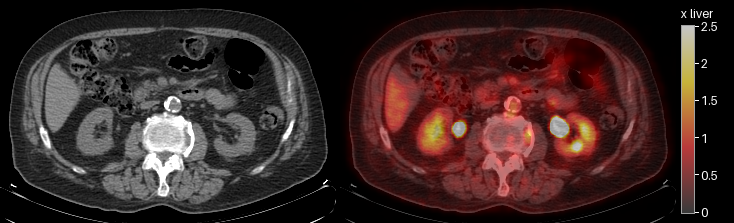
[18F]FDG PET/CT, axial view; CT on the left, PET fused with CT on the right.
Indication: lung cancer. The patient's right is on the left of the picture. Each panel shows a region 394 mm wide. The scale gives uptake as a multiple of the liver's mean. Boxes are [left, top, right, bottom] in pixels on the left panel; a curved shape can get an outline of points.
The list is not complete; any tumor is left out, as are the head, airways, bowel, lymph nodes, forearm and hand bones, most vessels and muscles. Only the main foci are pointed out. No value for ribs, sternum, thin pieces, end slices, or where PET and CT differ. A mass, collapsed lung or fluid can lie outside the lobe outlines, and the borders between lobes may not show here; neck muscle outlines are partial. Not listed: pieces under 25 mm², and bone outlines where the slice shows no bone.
Abdomen.
| Structure | Location | Uptake |
|---|---|---|
| left kidney | [214, 113, 256, 157] | mean uptake 1.5 times the liver's |
| right kidney | [76, 107, 112, 154] | mean uptake 1.2 times the liver's |
| liver | [44, 63, 80, 131] | mean uptake on this slice 0.9 times the whole liver's mean |
| pancreas | [143, 80, 161, 91] | - |
| aorta | [164, 96, 180, 111] | mean uptake 1.1 times the liver's |
| inferior vena cava | [141, 100, 156, 108] | - |
| left deep back muscles | [170, 168, 219, 200] | mean uptake 0.5 times the liver's |
| right deep back muscles | [105, 168, 155, 198] | mean uptake 0.5 times the liver's |
| left psoas | [194, 128, 205, 158] | - |
| right psoas | [125, 125, 138, 157] | mean uptake 0.4 times the liver's |
| vertebrae (parts of two levels) | [142, 153, 154, 168] and [171, 155, 183, 170] and [150, 159, 175, 195] | - |
| right ribs | [41, 133, 49, 148] and [73, 168, 84, 173] | - |
| left rib | [252, 167, 262, 173] | - |
Increased uptake in or close to the left kidney lies at [210, 116, 228, 137], [232, 141, 241, 150] and [242, 126, 246, 132]; brightest of these: peak above 2.5 times the liver's mean, the top of the scale. Increased uptake in or close to the right kidney lies at [93, 126, 99, 138] and [112, 122, 125, 136]; highest among them: peak above 2.5 times the liver's mean, the top of the scale.